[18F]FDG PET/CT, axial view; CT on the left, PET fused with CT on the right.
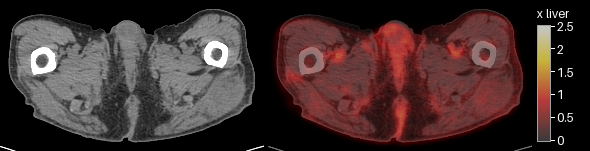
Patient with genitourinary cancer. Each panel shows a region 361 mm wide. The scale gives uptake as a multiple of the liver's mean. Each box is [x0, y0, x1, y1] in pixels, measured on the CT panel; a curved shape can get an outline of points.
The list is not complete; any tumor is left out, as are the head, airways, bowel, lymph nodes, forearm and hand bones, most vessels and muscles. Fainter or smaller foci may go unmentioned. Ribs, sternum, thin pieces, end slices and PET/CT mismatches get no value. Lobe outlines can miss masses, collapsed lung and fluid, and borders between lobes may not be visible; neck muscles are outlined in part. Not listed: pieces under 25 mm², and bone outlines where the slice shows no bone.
Upper thighs.
| Structure | Location | Uptake |
|---|---|---|
| left gluteus maximus | outline 228,74 237,75 238,82 216,103 210,117 189,128 164,133 158,131 160,125 168,123 174,115 201,100 213,87 218,77 | mean uptake 0.4 times the liver's |
| right gluteus maximus | outline 33,84 45,87 70,115 96,119 102,127 98,131 89,131 73,127 47,115 38,107 32,96 | mean uptake 0.5 times the liver's |
| left femur | [204, 40, 227, 67] | mean uptake 0.3 times the liver's |
| right femur | [31, 47, 55, 74] | mean uptake 0.3 times the liver's |